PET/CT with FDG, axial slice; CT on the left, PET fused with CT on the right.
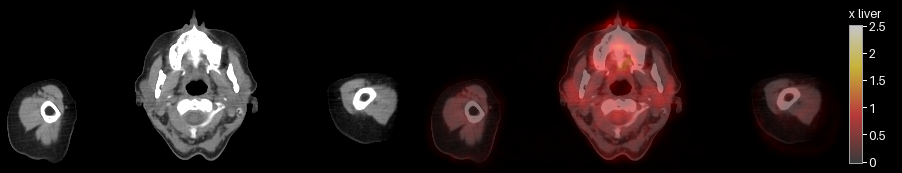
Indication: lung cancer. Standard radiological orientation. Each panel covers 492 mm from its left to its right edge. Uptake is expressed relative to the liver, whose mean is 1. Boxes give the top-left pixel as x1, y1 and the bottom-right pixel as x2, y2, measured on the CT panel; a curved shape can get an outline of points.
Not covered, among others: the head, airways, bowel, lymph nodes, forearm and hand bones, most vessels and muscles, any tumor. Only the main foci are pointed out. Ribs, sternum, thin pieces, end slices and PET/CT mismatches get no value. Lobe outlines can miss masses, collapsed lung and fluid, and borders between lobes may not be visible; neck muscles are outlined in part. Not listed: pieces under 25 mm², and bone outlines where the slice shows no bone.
Level of the upper cervical spine.
Anatomy and uptake:
- Left humerus: x1=353 y1=88 x2=375 y2=109; mean uptake 0.3 times the liver's
- Right humerus: x1=41 y1=101 x2=59 y2=122; mean uptake 0.1 times the liver's
- Cervical vertebrae (parts of two levels): x1=202 y1=99 x2=211 y2=110 and x1=178 y1=100 x2=187 y2=113 and x1=187 y1=100 x2=202 y2=109 and x1=213 y1=103 x2=223 y2=112 and x1=192 y1=129 x2=194 y2=136